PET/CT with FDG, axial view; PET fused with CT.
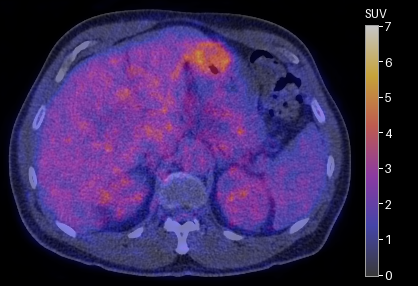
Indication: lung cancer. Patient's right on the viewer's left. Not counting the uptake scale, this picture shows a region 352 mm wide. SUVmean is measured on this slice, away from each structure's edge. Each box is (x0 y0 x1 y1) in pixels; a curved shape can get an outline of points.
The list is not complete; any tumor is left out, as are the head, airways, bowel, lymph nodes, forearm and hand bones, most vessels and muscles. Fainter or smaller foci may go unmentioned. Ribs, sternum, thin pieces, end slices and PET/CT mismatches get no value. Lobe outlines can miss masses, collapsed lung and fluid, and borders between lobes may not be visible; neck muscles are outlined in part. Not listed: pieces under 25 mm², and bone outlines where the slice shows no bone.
Abdomen.
Left adrenal gland at (218 155 222 165). Right adrenal gland at (142 155 157 170). Left kidney, (217 169 268 228), SUVmean 2.5. Right kidney, (100 172 145 217), SUVmean 2.6. The liver is at (35 26 213 231), SUVmean 2.5. The spleen is at (266 123 324 228), SUVmean 1.9. Stomach (182 48 265 154): SUVmean 2.4; within 1 cm of its outline or inside it: peak SUV 5.1 in this picture. Aorta (182 145 208 173): SUVmean 2.3. Inferior vena cava (149 137 174 154): SUVmean 2.6. Left deep back muscles (189 231 268 264): SUVmean 0.7. The right deep back muscles are at (100 231 174 264), SUVmean 0.7. The vertebrae (parts of two levels) are at (169 174 179 176) and (163 218 170 228) and (194 218 199 230) and (168 222 196 253). Right ribs: (34 105 45 127) and (29 166 36 187) and (57 222 73 234) and (128 229 141 237). The left ribs are at (311 98 324 120) and (328 155 333 174) and (291 218 308 231) and (225 231 242 239).